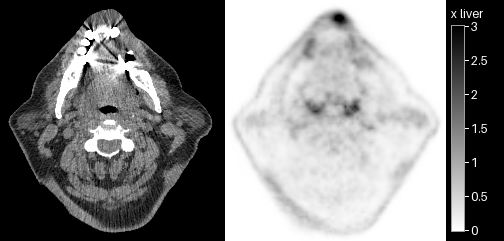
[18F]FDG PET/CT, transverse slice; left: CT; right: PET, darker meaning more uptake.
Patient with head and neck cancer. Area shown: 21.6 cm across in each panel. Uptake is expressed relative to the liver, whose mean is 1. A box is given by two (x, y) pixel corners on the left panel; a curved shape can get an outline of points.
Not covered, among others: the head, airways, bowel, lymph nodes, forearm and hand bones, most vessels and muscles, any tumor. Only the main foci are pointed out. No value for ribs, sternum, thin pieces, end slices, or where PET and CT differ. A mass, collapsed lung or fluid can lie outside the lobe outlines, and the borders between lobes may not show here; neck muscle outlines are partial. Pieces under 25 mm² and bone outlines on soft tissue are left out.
Level of the upper cervical spine.
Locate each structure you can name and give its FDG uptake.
Cervical vertebrae (parts of two levels): (104, 120)-(114, 124) and outline (98, 126) (108, 133) (112, 133) (118, 127) (126, 129) (126, 131) (121, 138) (96, 138) (96, 147) (93, 150) (87, 150) (85, 143) (95, 137) (92, 130) and (122, 139)-(133, 150).
Focal uptake at the level of the upper neck, over 4 cm in front of the spine, near the midline, at (103, 12)-(124, 27): peak above the display maximum of 3 x liver. A focus of increased uptake lies at the level of the upper neck, left of the midline, in front of the spine, at (117, 100)-(134, 116); up to 2.5 x liver. There is a focus of increased uptake at the level of the upper neck, right of the midline, in front of the spine (up to 2.4 x liver), at (81, 102)-(99, 114).